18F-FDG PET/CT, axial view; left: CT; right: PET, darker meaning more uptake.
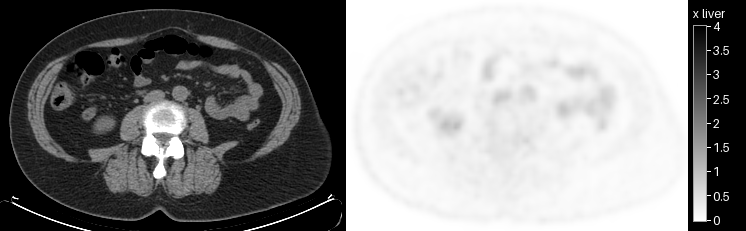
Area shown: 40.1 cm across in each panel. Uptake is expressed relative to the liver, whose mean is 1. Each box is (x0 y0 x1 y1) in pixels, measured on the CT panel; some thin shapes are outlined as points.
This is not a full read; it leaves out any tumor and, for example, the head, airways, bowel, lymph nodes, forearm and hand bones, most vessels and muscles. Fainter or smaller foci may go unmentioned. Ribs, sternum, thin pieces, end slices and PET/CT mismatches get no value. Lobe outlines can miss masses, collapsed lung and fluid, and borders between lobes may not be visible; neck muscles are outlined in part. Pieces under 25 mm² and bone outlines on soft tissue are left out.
Abdomen.
Structures:
Right kidney: (94 116 114 133)
Aorta: (172 85 189 101)
Inferior vena cava: (144 90 164 101)
Left deep back muscles: (167 151 217 195); mean uptake 0.2 times the liver's
Right deep back muscles: (106 153 152 193); mean uptake 0.2 times the liver's
Left psoas: (188 110 206 140); mean uptake 0.3 times the liver's
Right psoas: (120 107 141 139); mean uptake 0.2 times the liver's
Vertebrae (parts of two levels): outline 147,125 168,128 175,126 179,129 177,132 153,131 150,134 154,140 147,146 144,154 141,149 147,135 and (171 137 183 157) and (146 144 157 154) and (166 145 177 156) and (154 162 165 177)